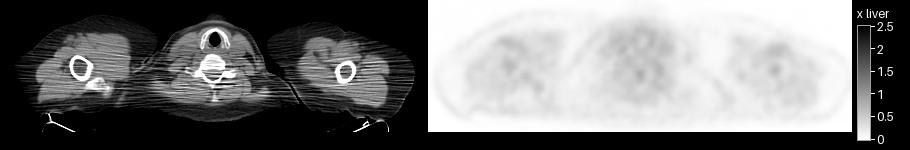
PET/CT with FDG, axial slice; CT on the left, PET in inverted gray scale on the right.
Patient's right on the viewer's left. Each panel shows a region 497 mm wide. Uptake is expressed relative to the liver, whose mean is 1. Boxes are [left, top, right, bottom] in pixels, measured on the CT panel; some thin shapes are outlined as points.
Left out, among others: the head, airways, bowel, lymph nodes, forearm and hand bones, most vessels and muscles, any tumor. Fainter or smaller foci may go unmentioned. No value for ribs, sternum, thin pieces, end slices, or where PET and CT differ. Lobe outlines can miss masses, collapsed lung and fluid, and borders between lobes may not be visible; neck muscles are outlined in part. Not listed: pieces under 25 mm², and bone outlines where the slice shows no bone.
The slice passes through the lower neck.
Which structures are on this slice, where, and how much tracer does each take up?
| Structure | Location | Uptake |
|---|---|---|
| left paraspinal muscles (part) | [219, 84, 238, 100] | about 0.5 x liver |
| right paraspinal muscles (part) | [186, 83, 206, 100] | about 0.4 x liver |
| left humerus | [336, 60, 356, 83] | about 0.6 x liver |
| right humerus | [69, 55, 91, 80] | about 0.6 x liver |
| right scapula | [87, 78, 99, 87] | - |
| cervical vertebrae (parts of two levels) | [203, 55, 224, 69] and outline 201,62 204,62 206,66 205,69 203,68 200,71 207,79 212,81 218,79 226,71 234,69 236,73 232,77 223,76 219,82 213,85 200,76 196,77 186,72 186,68 198,70 | - |